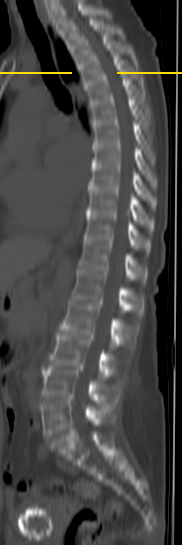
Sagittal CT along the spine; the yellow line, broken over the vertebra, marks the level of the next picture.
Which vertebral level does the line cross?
Level: T4.
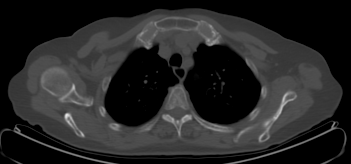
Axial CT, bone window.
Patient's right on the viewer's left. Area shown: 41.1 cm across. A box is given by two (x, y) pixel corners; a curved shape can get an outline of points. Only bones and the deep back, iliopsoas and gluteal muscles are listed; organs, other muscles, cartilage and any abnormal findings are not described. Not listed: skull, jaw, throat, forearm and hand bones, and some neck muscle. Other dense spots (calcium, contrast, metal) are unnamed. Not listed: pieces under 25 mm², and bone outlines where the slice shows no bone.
T4 vertebra: (166, 86)-(188, 109) and (163, 117)-(190, 136). Part of T5 at (164, 114)-(173, 119) and (181, 115)-(189, 119). Left 1st rib at (207, 37)-(218, 45). Left 2nd rib at (246, 59)-(257, 74). The left 3rd rib is at (261, 86)-(267, 98). The left 4th rib is at (249, 108)-(260, 120). Left 5th rib: outline (190, 111) (208, 123) (231, 128) (233, 131) (225, 132) (203, 126) (192, 117). Right 2nd rib: (102, 77)-(110, 91). Right 3rd rib: (100, 107)-(105, 116). Right 4th rib: (108, 123)-(120, 130). Right 5th rib at (139, 119)-(157, 131). Sternum: (155, 16)-(200, 31). The right humerus is at (40, 66)-(73, 99). Left scapula: outline (288, 90) (294, 91) (296, 97) (284, 105) (265, 140) (260, 141) (258, 135) (246, 131) (237, 137) (252, 122) (267, 118). Right scapula at (60, 86)-(93, 105) and (63, 112)-(83, 136). Left deep back muscles: (182, 123)-(202, 137). Right deep back muscles: (153, 123)-(175, 137).